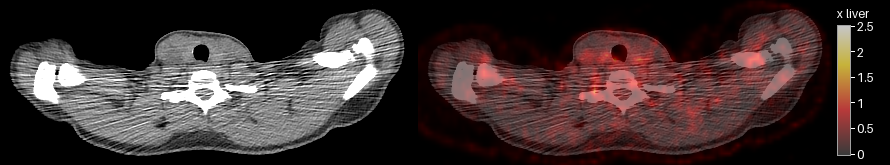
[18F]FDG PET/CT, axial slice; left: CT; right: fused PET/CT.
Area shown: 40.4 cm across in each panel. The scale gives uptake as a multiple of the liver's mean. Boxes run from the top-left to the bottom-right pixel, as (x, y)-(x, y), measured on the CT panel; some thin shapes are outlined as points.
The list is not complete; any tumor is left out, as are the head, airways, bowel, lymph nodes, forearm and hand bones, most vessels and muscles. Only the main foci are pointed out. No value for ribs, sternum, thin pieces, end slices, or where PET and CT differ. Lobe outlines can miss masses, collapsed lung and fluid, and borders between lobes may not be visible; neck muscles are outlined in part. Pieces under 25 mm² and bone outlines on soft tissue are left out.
The slice passes through the thoracic inlet.
Left thyroid lobe at (206, 44)-(221, 62). Right thyroid lobe at (183, 42)-(199, 61). Left deep back muscles, (210, 104)-(238, 129), mean uptake 0.3 times the liver's. The right deep back muscles are at (171, 104)-(199, 128), mean uptake 0.3 times the liver's. The left clavicle is at (313, 51)-(354, 68), mean uptake 0.7 times the liver's. Right clavicle (57, 64)-(87, 85): mean uptake 0.7 times the liver's. Left scapula, (344, 38)-(376, 99), mean uptake 0.3 times the liver's. Right scapula (35, 62)-(58, 103): mean uptake 0.2 times the liver's. Vertebrae (parts of two levels) at (191, 70)-(215, 80) and outline (214, 81) (218, 81) (219, 88) (230, 97) (214, 103) (206, 111) (192, 100) (170, 100) (176, 93) (189, 89) (190, 84) (202, 86). The right rib is at (162, 90)-(177, 99). Left rib at (226, 85)-(255, 93).